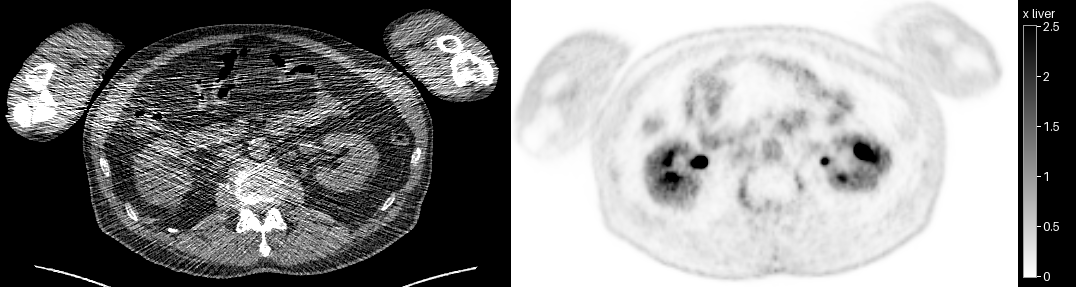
[18F]FDG PET/CT, axial view; left: CT; right: PET, darker meaning more uptake.
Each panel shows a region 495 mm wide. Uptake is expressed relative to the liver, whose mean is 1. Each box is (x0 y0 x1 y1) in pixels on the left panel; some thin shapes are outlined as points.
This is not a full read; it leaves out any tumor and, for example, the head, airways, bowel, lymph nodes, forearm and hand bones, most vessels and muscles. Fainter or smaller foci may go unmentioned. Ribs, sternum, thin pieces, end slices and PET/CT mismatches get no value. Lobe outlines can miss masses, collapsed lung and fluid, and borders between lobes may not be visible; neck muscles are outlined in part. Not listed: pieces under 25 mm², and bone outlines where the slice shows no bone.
The slice passes through the abdomen.
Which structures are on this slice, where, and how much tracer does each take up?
[{"structure": "left kidney", "location": "(315 133 378 192)", "uptake": "mean uptake 2.0 times the liver's"}, {"structure": "right kidney", "location": "(133 141 192 206)", "uptake": "mean uptake 1.6 times the liver's"}, {"structure": "pancreas", "location": "(207 124 241 144)", "uptake": "mean uptake 0.6 times the liver's"}, {"structure": "aorta", "location": "(247 139 269 160)", "uptake": "mean uptake 0.9 times the liver's"}, {"structure": "inferior vena cava", "location": "(216 149 234 158)"}, {"structure": "left deep back muscles", "location": "(272 217 345 261)", "uptake": "mean uptake 0.2 times the liver's"}, {"structure": "right deep back muscles", "location": "(178 226 256 264)", "uptake": "mean uptake 0.2 times the liver's"}, {"structure": "left psoas", "location": "(291 179 301 202)"}, {"structure": "right psoas", "location": "(215 182 228 208)"}, {"structure": "right humerus", "location": "(23 87 56 123)", "uptake": "mean uptake 0.1 times the liver's"}, {"structure": "vertebrae (parts of two levels)", "location": "outline 244,171 250,173 238,188 239,191 246,195 254,193 262,198 249,204 246,204 235,194 237,189 235,181 239,174 and (270 208 285 228) and (237 209 251 232) and (246 216 275 234) and (260 239 268 255)"}, {"structure": "right ribs", "location": "(100 159 108 175) and (126 205 136 219)"}, {"structure": "left ribs", "location": "(413 147 419 163) and (382 195 394 209)"}]
On PET there is increased uptake at (310 158 317 164), (327 175 334 181) and (342 142 367 163), in or next to the left kidney (highest among them: peak over 2.5 x liver, where the scale ends). On PET there is increased uptake at (149 172 171 185), (150 150 162 166) and (179 156 196 168), in or next to the right kidney (highest among them: peak over 2.5 x liver, where the scale ends).